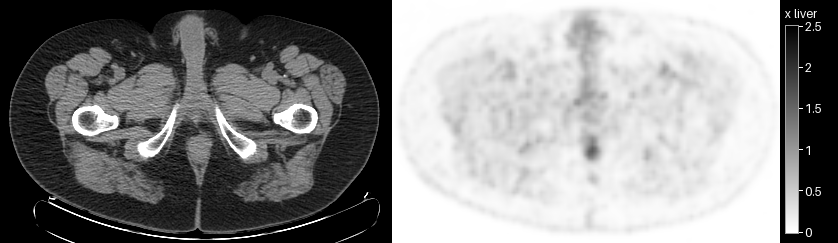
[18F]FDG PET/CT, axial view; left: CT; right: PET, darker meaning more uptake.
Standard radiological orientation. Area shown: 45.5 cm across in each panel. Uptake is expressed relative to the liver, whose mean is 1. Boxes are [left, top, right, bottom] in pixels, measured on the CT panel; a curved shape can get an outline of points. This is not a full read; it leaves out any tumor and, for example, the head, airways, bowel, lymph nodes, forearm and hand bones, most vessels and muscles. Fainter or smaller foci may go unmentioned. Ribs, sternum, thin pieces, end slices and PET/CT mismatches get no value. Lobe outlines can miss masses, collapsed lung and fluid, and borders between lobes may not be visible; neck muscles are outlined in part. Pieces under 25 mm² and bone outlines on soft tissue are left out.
Pelvis.
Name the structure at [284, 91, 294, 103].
Left iliopsoas muscle.
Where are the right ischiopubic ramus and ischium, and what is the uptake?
Outline 176,105 178,107 174,122 161,148 154,155 143,157 138,151 138,145 163,129; about 0.4 x liver.
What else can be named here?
Right iliopsoas muscle: [97, 95, 105, 105]
Left femur: [275, 103, 317, 133]; about 0.2 x liver
Right femur: [72, 105, 117, 135]; about 0.3 x liver
Left gluteus maximus: [239, 145, 317, 199]; about 0.2 x liver
Right gluteus maximus: [67, 144, 160, 200]; about 0.3 x liver
Left ischiopubic ramus and ischium: outline 214,106 234,131 255,144 252,154 243,158 232,148 219,127; about 0.2 x liver